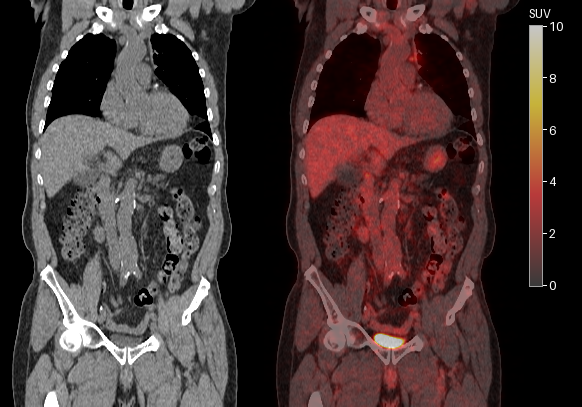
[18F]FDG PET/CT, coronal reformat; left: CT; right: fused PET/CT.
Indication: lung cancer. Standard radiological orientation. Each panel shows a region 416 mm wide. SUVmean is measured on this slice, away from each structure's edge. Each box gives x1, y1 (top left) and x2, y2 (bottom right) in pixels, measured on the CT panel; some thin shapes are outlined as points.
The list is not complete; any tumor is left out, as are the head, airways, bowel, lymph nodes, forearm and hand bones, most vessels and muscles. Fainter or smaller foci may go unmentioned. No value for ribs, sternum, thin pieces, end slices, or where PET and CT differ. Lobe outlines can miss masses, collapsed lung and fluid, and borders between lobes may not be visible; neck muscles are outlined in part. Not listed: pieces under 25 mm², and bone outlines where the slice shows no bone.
The plane lies in the middle of the trunk.
[{"structure": "urinary bladder", "location": "x1=110 y1=334 x2=141 y2=346", "uptake": "peak over SUV 10, where the scale ends"}, {"structure": "gallbladder", "location": "x1=72 y1=171 x2=90 y2=185", "uptake": "SUVmean about 0.6, well below the liver"}, {"structure": "liver", "location": "x1=40 y1=116 x2=154 y2=196", "uptake": "SUVmean about 2.8"}, {"structure": "left lower lobe", "location": "x1=197 y1=122 x2=210 y2=136"}, {"structure": "right lower lobe", "location": "x1=44 y1=116 x2=58 y2=128 and x1=60 y1=114 x2=65 y2=115"}, {"structure": "right middle lobe", "location": "x1=47 y1=83 x2=106 y2=115", "uptake": "SUVmean about 0.5, well below the liver"}, {"structure": "left upper lobe", "location": "x1=150 y1=34 x2=207 y2=121", "uptake": "SUVmean about 0.6, well below the liver"}, {"structure": "right upper lobe", "location": "x1=54 y1=34 x2=114 y2=85", "uptake": "SUVmean about 0.5, well below the liver"}, {"structure": "pancreas", "location": "x1=150 y1=174 x2=164 y2=185"}, {"structure": "stomach", "location": "x1=159 y1=144 x2=182 y2=172", "uptake": "SUVmean about 2.7; within 1 cm of its outline or inside it: peak SUV 4.5 in this picture"}, {"structure": "left thyroid lobe", "location": "x1=130 y1=11 x2=134 y2=16"}, {"structure": "right thyroid lobe", "location": "x1=119 y1=9 x2=129 y2=20"}, {"structure": "myocardium", "location": "outline 153,90 170,92 181,101 187,111 188,121 185,127 175,136 159,136 158,134 143,132 138,125 135,111 141,114 148,126 163,129 164,131 177,128 182,119 178,105 171,98 148,98 148,94", "uptake": "SUVmean about 1.3, below the liver"}, {"structure": "right atrium", "location": "x1=101 y1=84 x2=133 y2=128", "uptake": "SUVmean about 2.0, below the liver"}, {"structure": "left ventricle", "location": "x1=136 y1=98 x2=181 y2=130", "uptake": "SUVmean about 1.8, below the liver"}, {"structure": "right ventricle", "location": "x1=131 y1=114 x2=137 y2=127"}, {"structure": "aorta", "location": "x1=117 y1=178 x2=137 y2=267 and x1=115 y1=41 x2=144 y2=102", "uptake": "SUVmean about 2.1, below the liver"}, {"structure": "left common iliac artery", "location": "x1=129 y1=264 x2=140 y2=277"}, {"structure": "left iliac artery", "location": "x1=150 y1=313 x2=156 y2=320"}, {"structure": "right common iliac artery", "location": "x1=119 y1=266 x2=130 y2=284", "uptake": "SUVmean about 2.5, similar to the liver"}, {"structure": "right iliac artery", "location": "x1=99 y1=308 x2=103 y2=312"}, {"structure": "left external iliac or femoral vein", "location": "x1=150 y1=321 x2=156 y2=333"}, {"structure": "right iliac vein", "location": "x1=98 y1=313 x2=104 y2=323"}, {"structure": "inferior vena cava", "location": "x1=101 y1=193 x2=118 y2=265", "uptake": "SUVmean about 2.0, below the liver"}, {"structure": "portal and splenic vein", "location": "x1=98 y1=163 x2=113 y2=173 and x1=146 y1=176 x2=150 y2=181"}, {"structure": "pulmonary artery", "location": "x1=134 y1=66 x2=150 y2=85", "uptake": "SUVmean about 1.9, below the liver"}, {"structure": "left gluteus medius", "location": "x1=208 y1=311 x2=215 y2=322"}, {"structure": "right gluteus medius", "location": "x1=31 y1=291 x2=47 y2=337", "uptake": "SUVmean about 0.8"}, {"structure": "left gluteus minimus", "location": "x1=195 y1=298 x2=208 y2=323"}, {"structure": "right gluteus minimus", "location": "x1=47 y1=287 x2=58 y2=323", "uptake": "SUVmean about 1.2"}, {"structure": "left iliopsoas", "location": "x1=157 y1=285 x2=196 y2=365", "uptake": "SUVmean about 0.8"}, {"structure": "right iliopsoas", "location": "x1=56 y1=261 x2=98 y2=320 and x1=56 y1=354 x2=70 y2=370", "uptake": "SUVmean about 0.9"}, {"structure": "left pubic bone", "location": "x1=128 y1=336 x2=158 y2=365", "uptake": "SUVmean about 1.2"}, {"structure": "left ilium", "location": "outline 202,278 208,281 207,293 200,300 197,307 193,308 189,313 188,322 182,323 182,315 197,297 197,289", "uptake": "SUVmean about 1.3"}, {"structure": "right ilium, acetabulum and pubic bone", "location": "outline 47,264 50,266 57,284 79,318 82,321 95,324 107,339 119,349 125,349 124,363 120,363 114,354 102,344 94,348 85,346 78,334 68,329 63,323 63,311 56,293 40,275 40,272", "uptake": "SUVmean about 1.1"}, {"structure": "left clavicle", "location": "x1=137 y1=4 x2=160 y2=25", "uptake": "SUVmean about 0.9"}, {"structure": "right clavicle", "location": "x1=96 y1=6 x2=114 y2=25", "uptake": "SUVmean about 0.9"}, {"structure": "right femur", "location": "x1=59 y1=330 x2=81 y2=352 and x1=44 y1=392 x2=58 y2=406", "uptake": "SUVmean about 0.9"}, {"structure": "right ribs", "location": "x1=91 y1=24 x2=102 y2=33 and x1=77 y1=36 x2=81 y2=40 and x1=62 y1=51 x2=67 y2=57 and x1=52 y1=66 x2=57 y2=72 and x1=47 y1=81 x2=53 y2=89 and x1=44 y1=98 x2=48 y2=106 and x1=39 y1=120 x2=43 y2=132 and x1=35 y1=148 x2=39 y2=157 and x1=37 y1=174 x2=41 y2=183"}, {"structure": "left ribs", "location": "x1=155 y1=24 x2=167 y2=33 and x1=176 y1=36 x2=183 y2=40 and x1=192 y1=53 x2=197 y2=59 and x1=199 y1=69 x2=203 y2=76 and x1=204 y1=88 x2=208 y2=97 and x1=206 y1=109 x2=211 y2=121 and x1=212 y1=135 x2=217 y2=143 and x1=214 y1=161 x2=217 y2=172"}]